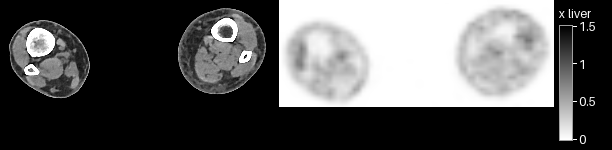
PET/CT with FDG, axial slice; left: CT; right: PET, darker meaning more uptake.
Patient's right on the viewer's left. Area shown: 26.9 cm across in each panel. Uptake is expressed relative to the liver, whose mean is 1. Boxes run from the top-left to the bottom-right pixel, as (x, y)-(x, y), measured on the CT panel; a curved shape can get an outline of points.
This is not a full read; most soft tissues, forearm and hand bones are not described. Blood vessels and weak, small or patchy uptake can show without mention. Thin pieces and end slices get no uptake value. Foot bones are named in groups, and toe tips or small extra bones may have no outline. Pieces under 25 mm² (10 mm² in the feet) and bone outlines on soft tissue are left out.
Lower legs.
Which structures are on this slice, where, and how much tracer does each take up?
| Structure | Location | Uptake |
|---|---|---|
| left fibula | (240, 50)-(251, 61) | - |
| right fibula | (25, 64)-(37, 75) | - |
| left tibia | (212, 16)-(237, 41) | mean uptake 0.1 times the liver's |
| right tibia | (26, 27)-(54, 55) | mean uptake 0.1 times the liver's |